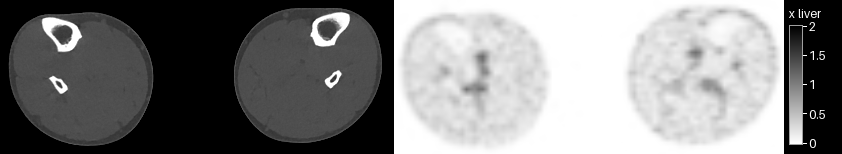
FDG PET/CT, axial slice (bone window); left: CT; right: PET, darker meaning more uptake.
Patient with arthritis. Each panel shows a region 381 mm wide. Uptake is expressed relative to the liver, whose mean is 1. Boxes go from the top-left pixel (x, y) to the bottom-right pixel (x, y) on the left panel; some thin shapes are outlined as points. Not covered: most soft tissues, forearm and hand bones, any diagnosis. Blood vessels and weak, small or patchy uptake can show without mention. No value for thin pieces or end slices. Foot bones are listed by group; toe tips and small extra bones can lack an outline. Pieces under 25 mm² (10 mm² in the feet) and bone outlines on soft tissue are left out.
The slice passes through the lower legs.
Outlined structures:
- Left fibula: (325, 70) to (341, 89)
- Right fibula: (49, 74) to (68, 93)
- Left tibia: (310, 11) to (350, 47); about 0.1 x liver
- Right tibia: (41, 16) to (81, 52); about 0.1 x liver
There is a focus of increased uptake in the left lower leg, next to the left fibula (up to 0.9 x liver), at (310, 81) to (325, 90). Blood vessels and other physiologic uptake can look like this, as can disease.